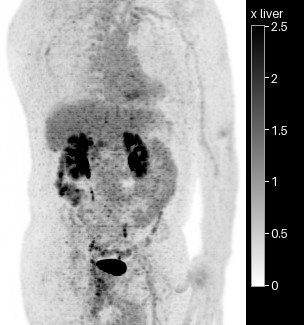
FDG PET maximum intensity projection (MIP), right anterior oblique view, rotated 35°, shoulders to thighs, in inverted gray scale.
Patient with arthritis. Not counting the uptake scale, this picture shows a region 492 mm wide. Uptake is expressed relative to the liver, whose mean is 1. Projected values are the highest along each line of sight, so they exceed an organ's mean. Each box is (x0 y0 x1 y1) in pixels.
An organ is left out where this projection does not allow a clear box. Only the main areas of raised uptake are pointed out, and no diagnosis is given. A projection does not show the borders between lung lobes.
Liver (44 97 159 156): around 1.3 on the scale as projected. Left kidney (118 128 153 182): peak above the display maximum of 2.5 x liver. Right kidney (57 129 98 181): peak above the display maximum of 2.5 x liver. Bladder, (94 254 128 278), peak above the display maximum of 2.5 x liver.
Further increased uptake at (58 185 68 196) and (57 170 64 180) (brightest of these: peak above the display maximum of 2.5 x liver) lies outside the named organs, though on this projection it may overlap them.